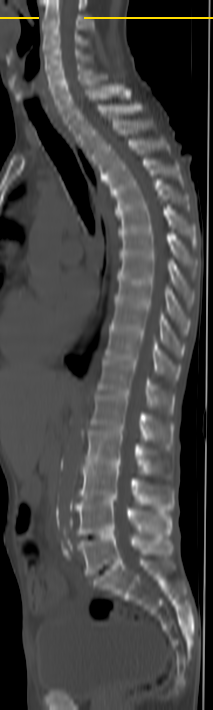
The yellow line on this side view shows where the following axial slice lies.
Level: C2.
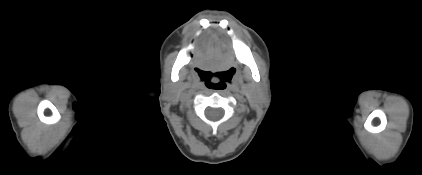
Transverse CT slice, soft-tissue window.
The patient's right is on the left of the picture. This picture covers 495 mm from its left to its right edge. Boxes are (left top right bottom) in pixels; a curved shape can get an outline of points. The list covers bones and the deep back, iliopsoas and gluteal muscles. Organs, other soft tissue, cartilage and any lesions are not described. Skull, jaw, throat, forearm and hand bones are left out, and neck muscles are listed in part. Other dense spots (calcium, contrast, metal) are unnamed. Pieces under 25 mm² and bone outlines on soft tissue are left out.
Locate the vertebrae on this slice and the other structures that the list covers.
| Structure | Location |
|---|---|
| C2 | outline 215,93 223,98 232,97 235,103 227,103 232,108 232,113 217,125 213,133 212,126 195,109 203,102 201,100 194,104 194,99 197,95 209,97 |
| left humerus | (365 110 386 132) |
| right humerus | (38 100 59 123) |